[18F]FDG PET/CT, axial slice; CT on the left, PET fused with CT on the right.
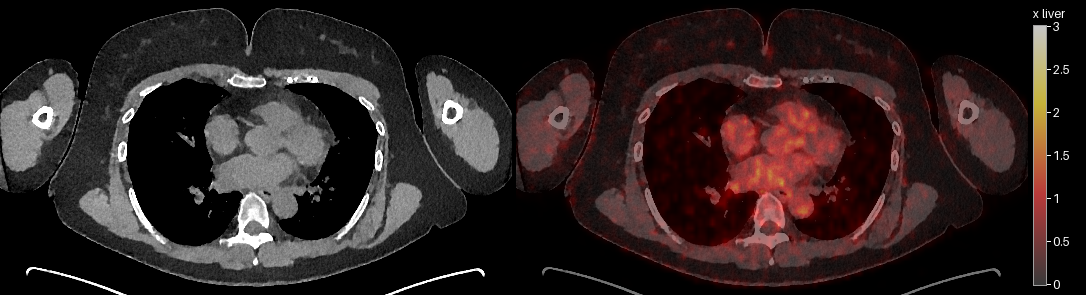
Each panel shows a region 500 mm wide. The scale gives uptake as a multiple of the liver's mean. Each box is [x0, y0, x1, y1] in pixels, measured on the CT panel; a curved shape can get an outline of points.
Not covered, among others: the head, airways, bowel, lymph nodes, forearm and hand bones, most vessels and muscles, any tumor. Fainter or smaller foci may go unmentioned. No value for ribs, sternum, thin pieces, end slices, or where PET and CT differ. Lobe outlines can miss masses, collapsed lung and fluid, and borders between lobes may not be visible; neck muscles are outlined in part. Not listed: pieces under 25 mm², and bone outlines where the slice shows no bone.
Thoracic level.
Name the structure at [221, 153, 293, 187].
Left atrium, mean uptake 1.0 times the liver's.
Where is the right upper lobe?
At [181, 78, 211, 85].
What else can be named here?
Right middle lobe: [127, 80, 223, 177]; mean uptake 0.2 times the liver's
Left lower lobe: [279, 164, 372, 240]; mean uptake 0.3 times the liver's
Left ribs: [358, 98, 373, 109] and [377, 122, 384, 134] and [375, 150, 382, 171] and [335, 195, 368, 238]
Right lower lobe: [132, 163, 241, 245]; mean uptake 0.3 times the liver's
Right deep back muscles: [212, 244, 251, 264]; mean uptake 0.4 times the liver's
Aorta: [245, 127, 271, 154] and [273, 193, 297, 219]; mean uptake 0.9 times the liver's
Right atrium: [204, 113, 239, 154]; mean uptake 0.9 times the liver's
Right ventricle: [251, 101, 302, 131]; mean uptake 0.9 times the liver's
Left humerus: [442, 100, 463, 123]; mean uptake 0.2 times the liver's
Right ribs: [140, 84, 160, 95] and [123, 108, 133, 123] and [118, 142, 126, 161] and [129, 188, 163, 243]
Right humerus: [32, 106, 52, 128]; mean uptake 0.2 times the liver's
Left deep back muscles: [260, 244, 303, 264]; mean uptake 0.3 times the liver's
Left upper lobe: [288, 83, 377, 171]; mean uptake 0.2 times the liver's
Myocardium: [278, 121, 328, 167]; mean uptake 0.7 times the liver's
Left ventricle: [275, 138, 282, 147]
Vertebra: [223, 193, 271, 248]; mean uptake 0.7 times the liver's
Sternum: [231, 74, 266, 87]